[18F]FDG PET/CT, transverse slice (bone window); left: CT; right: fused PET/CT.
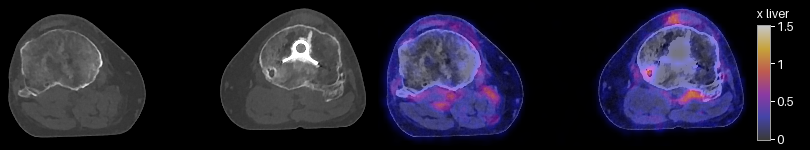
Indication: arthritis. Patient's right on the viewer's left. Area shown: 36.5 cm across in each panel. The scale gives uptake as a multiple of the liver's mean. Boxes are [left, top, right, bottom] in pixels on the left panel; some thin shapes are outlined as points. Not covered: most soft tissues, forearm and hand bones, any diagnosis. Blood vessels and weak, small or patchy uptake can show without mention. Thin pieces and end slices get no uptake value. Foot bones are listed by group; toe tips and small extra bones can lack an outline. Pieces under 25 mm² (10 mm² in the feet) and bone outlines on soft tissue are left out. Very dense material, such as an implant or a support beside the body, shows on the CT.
At or near the knees.
Anatomy and uptake:
Left femur: [324, 68, 343, 93]
Right fibula: [17, 85, 41, 96]
Left tibia: [260, 23, 342, 91]; mean uptake 0.2 times the liver's
Right tibia: [20, 28, 102, 91]; mean uptake 0.1 times the liver's
There is a focus of increased uptake in the left knee region, next to the left tibia (peak uptake 1.0 times the liver's mean), at [306, 91, 323, 100]. Blood vessels and other physiologic uptake can look like this, as can disease.